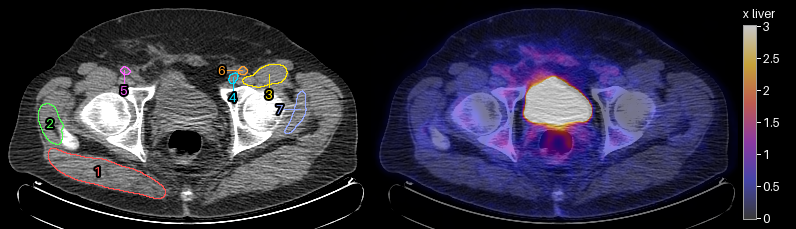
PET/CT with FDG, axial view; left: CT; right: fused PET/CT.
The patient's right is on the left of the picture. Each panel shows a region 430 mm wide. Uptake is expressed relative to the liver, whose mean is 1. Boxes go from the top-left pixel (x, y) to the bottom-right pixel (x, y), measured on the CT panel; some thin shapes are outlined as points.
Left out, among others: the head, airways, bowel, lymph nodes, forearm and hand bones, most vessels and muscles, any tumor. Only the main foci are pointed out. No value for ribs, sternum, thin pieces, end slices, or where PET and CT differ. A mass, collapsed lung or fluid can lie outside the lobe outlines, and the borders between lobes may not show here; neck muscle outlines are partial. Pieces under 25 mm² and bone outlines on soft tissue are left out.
The slice passes through the pelvis.
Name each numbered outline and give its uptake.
1: right gluteus maximus, mean uptake 0.3 times the liver's
2: right gluteus medius, mean uptake 0.5 times the liver's
3: left iliopsoas, mean uptake 0.4 times the liver's
4: left external iliac or femoral vein
5: right external iliac or femoral artery
6: left external iliac or femoral artery
7: left gluteus minimus
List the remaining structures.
Urinary bladder: (154, 71) to (216, 118); peak over 3 x liver, where the scale ends
Right external iliac or femoral vein: (130, 72) to (141, 81)
Left gluteus maximus: (209, 144) to (319, 199); mean uptake 0.2 times the liver's
Left gluteus medius: outline (327, 100) (334, 101) (335, 110) (323, 136) (312, 143) (301, 142) (299, 139) (302, 135) (325, 122) (325, 117) (317, 108)
Right gluteus minimus: (65, 119) to (74, 130)
Right iliopsoas: (86, 67) to (118, 86); mean uptake 0.5 times the liver's
Left hip bone around the acetabulum: (221, 86) to (270, 155); mean uptake 0.6 times the liver's
Right hip bone around the acetabulum: (107, 87) to (153, 160); mean uptake 0.8 times the liver's
Coccyx or lowest sacrum: (183, 191) to (191, 199)
Left femur: (243, 90) to (284, 130); mean uptake 0.2 times the liver's
Right femur: (80, 92) to (130, 135) and (62, 130) to (75, 147); mean uptake 0.5 times the liver's
On PET there is increased uptake at (152, 76) to (220, 130), in or next to the urinary bladder (peak over 3 x liver, where the scale ends).